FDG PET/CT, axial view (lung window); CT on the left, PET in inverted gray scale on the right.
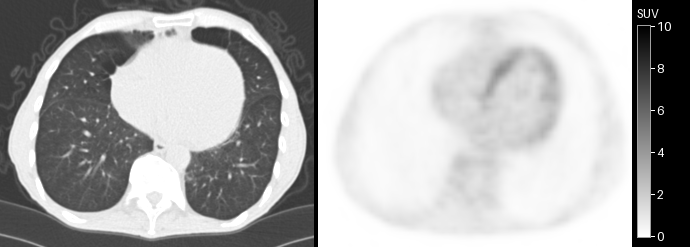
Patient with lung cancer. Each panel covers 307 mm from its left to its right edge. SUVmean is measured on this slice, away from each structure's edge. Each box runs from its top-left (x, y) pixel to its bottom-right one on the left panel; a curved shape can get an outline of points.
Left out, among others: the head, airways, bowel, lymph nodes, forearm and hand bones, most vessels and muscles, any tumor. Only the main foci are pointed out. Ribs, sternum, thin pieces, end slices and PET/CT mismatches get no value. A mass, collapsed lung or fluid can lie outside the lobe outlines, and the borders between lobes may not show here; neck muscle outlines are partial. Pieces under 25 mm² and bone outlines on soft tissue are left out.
Chest.
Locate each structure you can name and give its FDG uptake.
| Structure | Location | Uptake |
|---|---|---|
| left lower lobe | (184, 93) to (282, 219) | SUVmean about 0.3 |
| right lower lobe | (35, 100) to (153, 212) | SUVmean about 0.3 |
| right middle lobe | (41, 31) to (155, 108) | SUVmean about 0.3 |
| left upper lobe | outline (226, 29) (236, 31) (263, 52) (275, 71) (278, 93) (261, 95) (245, 106) (245, 82) (237, 61) (222, 47) (195, 39) (224, 47) | SUVmean about 0.3 |
| myocardium | outline (218, 50) (231, 56) (242, 73) (242, 109) (236, 125) (222, 142) (197, 146) (192, 143) (192, 138) (214, 135) (229, 119) (237, 91) (234, 73) (225, 60) (212, 59) (200, 69) (193, 82) (174, 96) (169, 108) (166, 96) (195, 61) | SUVmean about 2.3 |
| left atrium | (160, 112) to (191, 139) | SUVmean about 1.7 |
| right atrium | (109, 69) to (165, 128) | SUVmean about 1.5 |
| left ventricle | (170, 60) to (236, 137) | SUVmean about 1.6 |
| right ventricle | (135, 41) to (217, 97) | SUVmean about 1.9 |
| aorta | (166, 144) to (189, 168) | SUVmean about 1.5 |
| left deep back muscles | (158, 213) to (206, 231) | SUVmean about 0.8 |
| right deep back muscles | (107, 212) to (148, 229) | SUVmean about 0.8 |
| sternum | (153, 14) to (193, 26) | - |
| vertebrae (parts of two levels) | (130, 155) to (179, 206) and (138, 206) to (168, 232) | - |
| right ribs | (46, 63) to (57, 77) and (35, 96) to (42, 111) and (30, 124) to (37, 139) and (30, 150) to (34, 165) and (37, 178) to (45, 199) and (63, 212) to (85, 222) | - |
| left ribs | (246, 33) to (268, 54) and (280, 83) to (286, 97) and (281, 112) to (288, 125) and (280, 138) to (285, 152) and (274, 163) to (279, 177) and (260, 187) to (270, 206) and (176, 196) to (184, 208) and (221, 212) to (246, 225) | - |